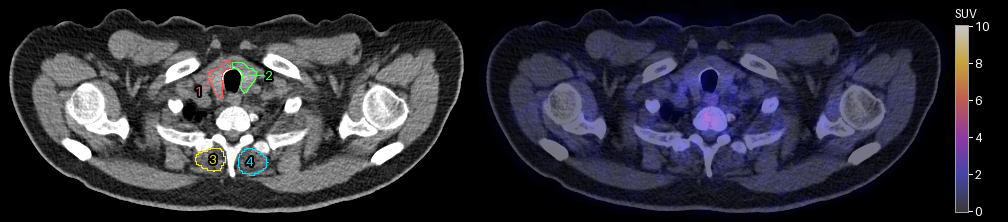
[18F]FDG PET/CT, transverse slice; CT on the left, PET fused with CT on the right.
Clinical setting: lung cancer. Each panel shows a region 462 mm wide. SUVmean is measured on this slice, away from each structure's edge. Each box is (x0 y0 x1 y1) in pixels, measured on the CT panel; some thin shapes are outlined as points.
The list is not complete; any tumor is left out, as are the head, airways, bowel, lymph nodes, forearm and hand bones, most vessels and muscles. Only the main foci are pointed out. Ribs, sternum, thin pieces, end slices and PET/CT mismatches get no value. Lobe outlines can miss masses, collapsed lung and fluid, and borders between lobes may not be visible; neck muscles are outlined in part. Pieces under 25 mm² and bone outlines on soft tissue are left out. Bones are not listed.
The slice passes through the thoracic inlet.
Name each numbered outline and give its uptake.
1: right thyroid lobe, SUVmean 1.5
2: left thyroid lobe, SUVmean 1.4
3: right deep back muscles, SUVmean 0.8
4: left deep back muscles, SUVmean 0.8